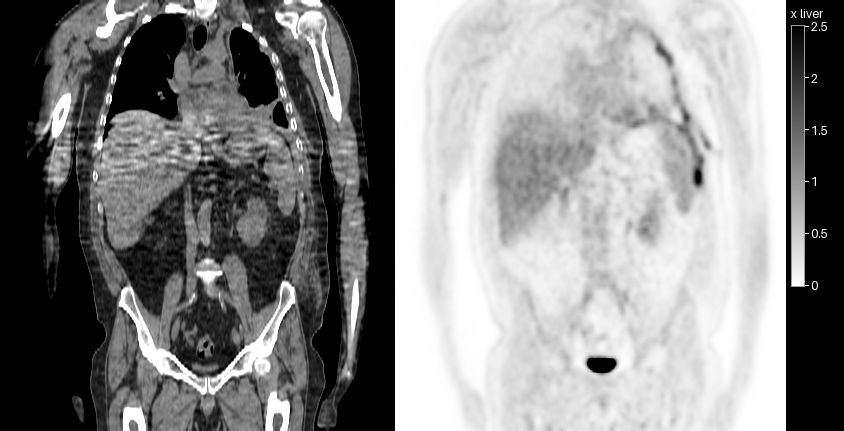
PET/CT with FDG, coronal view; left: CT; right: PET, darker meaning more uptake.
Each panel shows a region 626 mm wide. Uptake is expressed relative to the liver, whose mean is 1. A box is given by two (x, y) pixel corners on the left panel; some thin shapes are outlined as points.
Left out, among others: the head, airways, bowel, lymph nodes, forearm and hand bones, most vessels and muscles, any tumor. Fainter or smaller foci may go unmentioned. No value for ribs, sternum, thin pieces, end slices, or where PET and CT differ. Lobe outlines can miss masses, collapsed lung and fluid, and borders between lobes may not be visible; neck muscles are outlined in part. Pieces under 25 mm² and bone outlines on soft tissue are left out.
The plane lies in the middle of the trunk.
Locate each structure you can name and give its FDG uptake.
The left adrenal is at (232, 187)-(237, 196). Bladder (192, 362)-(218, 374): peak above the display maximum of 2.5 x liver. The left kidney is at (236, 200)-(268, 246). Liver (98, 109)-(201, 249): mean uptake on this slice 1.0 times the whole liver's mean. The lower lobe of the left lung is at (273, 109)-(286, 124). Lower lobe of the right lung at outline (111, 100) (143, 100) (144, 103) (152, 103) (153, 106) (162, 106) (163, 109) (175, 109) (175, 111) (173, 118) (165, 118) (164, 115) (158, 115) (157, 111) (150, 111) (149, 108) (124, 108) (123, 111) (116, 111) (113, 118) (109, 119) (107, 122) (109, 127) (104, 136). Middle lobe of the right lung (113, 84)-(175, 108): about 0.4 x liver. Upper lobe of the left lung (230, 28)-(277, 105) and (275, 103)-(281, 108): about 0.3 x liver. Upper lobe of the right lung (116, 16)-(185, 83): about 0.3 x liver. Spleen, (262, 128)-(298, 214), about 0.8 x liver. The stomach with its contents is at (213, 128)-(265, 165), about 0.2 x liver. Heart muscle, outline (227, 91) (233, 91) (239, 97) (243, 97) (246, 106) (245, 115) (237, 124) (218, 127) (217, 122) (231, 122) (234, 116) (237, 115) (237, 103) (225, 96), about 0.7 x liver. Left atrium (201, 91)-(223, 118): about 0.8 x liver. Right atrium (178, 97)-(200, 121): about 0.8 x liver. Left ventricle, (216, 97)-(237, 121), about 0.9 x liver. Aorta, (197, 200)-(211, 243) and (203, 44)-(225, 61), about 0.7 x liver. Left iliac artery at outline (220, 287) (222, 290) (224, 290) (224, 293) (227, 294) (227, 296) (231, 300) (232, 305) (235, 306) (236, 311) (235, 308) (232, 308) (229, 302) (226, 302) (225, 299) (220, 299). Left external iliac artery: (240, 325)-(242, 336). The right iliac artery is at outline (192, 294) (196, 294) (193, 302) (190, 302) (189, 305) (186, 306) (186, 308) (181, 308) (180, 311) (175, 311) (175, 309) (177, 309) (178, 306) (181, 306) (182, 303) (187, 303). Left external iliac vein: (232, 328)-(239, 346). Left iliac vein: (210, 287)-(218, 296). Right common iliac vein: (187, 275)-(196, 299). Right iliac vein: (171, 322)-(179, 339). The IVC is at (184, 184)-(197, 268) and (180, 119)-(198, 143) and (182, 172)-(184, 180). The pulmonary artery is at (189, 66)-(223, 83), about 0.7 x liver. Left gluteus medius (288, 306)-(303, 361): about 0.3 x liver. Right gluteus medius, (108, 319)-(124, 374), about 0.3 x liver. Left gluteus minimus (278, 315)-(289, 361): about 0.3 x liver. The right gluteus minimus is at (125, 312)-(135, 361), about 0.4 x liver. Left iliopsoas muscle outline (228, 256) (235, 256) (236, 259) (239, 259) (240, 264) (243, 265) (252, 312) (260, 312) (264, 306) (272, 302) (275, 294) (278, 294) (279, 302) (276, 311) (267, 324) (264, 325) (257, 339) (253, 340) (253, 343) (245, 343) (239, 315) (235, 311) (231, 299) (225, 271) and (261, 384)-(270, 402): about 0.3 x liver. Right iliopsoas muscle outline (175, 275) (179, 275) (180, 278) (180, 293) (178, 294) (168, 328) (168, 343) (166, 349) (157, 349) (137, 303) (138, 300) (147, 312) (155, 315) (155, 318) (158, 319) (163, 311) (167, 287) and (142, 378)-(153, 405): about 0.4 x liver. Left iliac bone, acetabulum and pubis outline (282, 281) (286, 281) (287, 284) (293, 287) (294, 302) (286, 309) (280, 319) (274, 346) (270, 352) (258, 353) (251, 371) (245, 371) (244, 374) (233, 374) (232, 377) (228, 377) (215, 390) (215, 393) (209, 393) (208, 378) (217, 378) (218, 375) (225, 372) (228, 365) (234, 361) (245, 347) (250, 347) (251, 344) (256, 343) (264, 328) (273, 318) (280, 302): about 0.4 x liver. Right iliac bone, acetabulum and pubis, outline (124, 287) (132, 287) (135, 305) (143, 319) (146, 330) (150, 334) (154, 349) (165, 350) (166, 353) (174, 356) (182, 365) (182, 368) (186, 369) (187, 372) (191, 372) (195, 378) (204, 378) (206, 381) (205, 393) (200, 393) (196, 386) (193, 386) (192, 383) (187, 383) (186, 380) (182, 380) (181, 377) (173, 377) (172, 374) (161, 374) (157, 365) (146, 355) (143, 355) (132, 315) (129, 314) (126, 308) (119, 305) (121, 302) (121, 290), about 0.5 x liver. Left clavicle: (285, 0)-(300, 5). The left femur is at (265, 390)-(288, 430) and (253, 356)-(269, 374), about 0.3 x liver. Right femur, (123, 406)-(145, 430), about 0.5 x liver. Left humerus, outline (315, 12) (321, 12) (326, 22) (324, 40) (340, 97) (340, 121) (336, 121) (330, 111) (310, 41) (305, 40) (305, 37) (300, 36) (299, 33) (300, 25) (309, 16) (314, 16), about 0.3 x liver. The right humerus is at (52, 94)-(70, 136), about 0.3 x liver. Left scapula, (275, 0)-(321, 36), about 0.4 x liver. Right scapula (97, 0)-(142, 36): about 0.4 x liver. Vertebrae (parts of four levels), (194, 0)-(217, 11) and (197, 12)-(209, 18) and (205, 259)-(209, 261) and (197, 272)-(220, 280), about 0.6 x liver. The right ribs are at (165, 3)-(183, 11) and (189, 9)-(193, 15) and (143, 16)-(150, 24) and (124, 37)-(129, 46) and (116, 56)-(120, 65) and (111, 75)-(115, 83) and (106, 94)-(111, 105) and (100, 116)-(105, 124) and (98, 137)-(101, 149) and (93, 172)-(97, 180). The left ribs are at (242, 22)-(251, 30) and (260, 37)-(266, 46) and (272, 53)-(277, 61) and (276, 72)-(281, 80) and (281, 87)-(285, 96) and (286, 103)-(291, 111) and (291, 119)-(296, 130) and (297, 141)-(302, 149) and (299, 166)-(302, 174).
Focal uptake in the chest, left of the midline, next to the upper lobe of the left lung and a left rib, at (262, 44)-(272, 61): up to 1.8 x liver. A focus of increased uptake lies in the chest, left of the midline, next to the lower lobe of the left lung, at (284, 125)-(289, 130); up to 1.5 x liver.
There is also increased uptake at (300, 169)-(305, 183) (peak above the display maximum of 2.5 x liver).